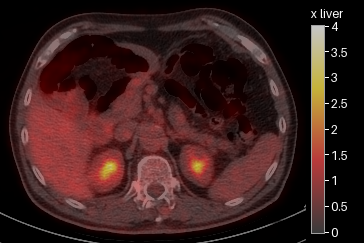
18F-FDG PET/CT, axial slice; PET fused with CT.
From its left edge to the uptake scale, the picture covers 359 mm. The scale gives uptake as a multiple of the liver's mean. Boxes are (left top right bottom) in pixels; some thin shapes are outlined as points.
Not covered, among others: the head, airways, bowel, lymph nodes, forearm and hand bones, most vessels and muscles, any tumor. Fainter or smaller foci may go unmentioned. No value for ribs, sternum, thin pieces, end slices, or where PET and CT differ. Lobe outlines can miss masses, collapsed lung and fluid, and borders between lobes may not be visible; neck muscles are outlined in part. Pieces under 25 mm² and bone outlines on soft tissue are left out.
Abdomen.
Left adrenal gland: (169 130 182 140). Gallbladder, (64 91 86 119) and (54 96 62 105), mean uptake 0.9 times the liver's. Left kidney, (180 145 212 186), mean uptake 1.3 times the liver's. The right kidney is at (86 148 124 191), mean uptake 1.8 times the liver's. Liver, (27 92 92 199), here 1.0 times the whole liver's mean. Pancreas, outline 172,104 180,107 191,128 215,138 227,139 238,151 232,154 218,147 213,150 181,135 168,118 168,110 and (114 89 140 118), mean uptake 0.6 times the liver's. Spleen, (208 133 277 199), mean uptake 0.6 times the liver's. Aorta, (139 123 163 150), mean uptake 0.7 times the liver's. Inferior vena cava (114 120 135 141): mean uptake 0.7 times the liver's. Left deep back muscles (165 200 215 221): mean uptake 0.3 times the liver's. Right deep back muscles (96 202 152 220): mean uptake 0.4 times the liver's. Vertebrae (parts of two levels), (137 156 174 206) and (136 196 144 209) and (147 202 151 206), mean uptake 0.7 times the liver's. Right ribs: (36 60 44 67) and (25 89 30 105) and (22 128 26 143) and (33 166 44 184) and (126 188 134 197) and (66 199 84 208). Left ribs at (270 80 278 95) and (279 117 285 132) and (266 162 276 179) and (226 198 242 205).
On PET there is increased uptake at (192 161 202 172), in or next to the left kidney (peak uptake 2.9 times the liver's mean). Increased uptake in or close to the right kidney lies at (101 161 116 178); peak uptake 3.1 times the liver's mean.